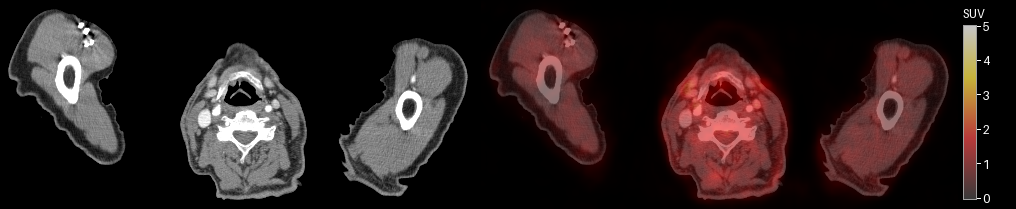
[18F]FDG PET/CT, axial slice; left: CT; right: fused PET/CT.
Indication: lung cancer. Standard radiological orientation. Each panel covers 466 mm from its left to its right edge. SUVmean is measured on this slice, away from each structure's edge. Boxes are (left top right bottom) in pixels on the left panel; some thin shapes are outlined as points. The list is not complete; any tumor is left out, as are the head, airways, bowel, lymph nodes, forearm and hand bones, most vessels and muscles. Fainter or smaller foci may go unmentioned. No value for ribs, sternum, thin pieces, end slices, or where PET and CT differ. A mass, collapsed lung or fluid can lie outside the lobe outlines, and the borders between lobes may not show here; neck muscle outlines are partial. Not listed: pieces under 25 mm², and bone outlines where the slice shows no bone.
The slice passes through the middle of the neck.
The left humerus is at (396 91 421 130), mean SUV 0.5. Right humerus, (56 55 80 105), mean SUV 0.6. The cervical vertebra is at (217 111 274 158), mean SUV 1.6.